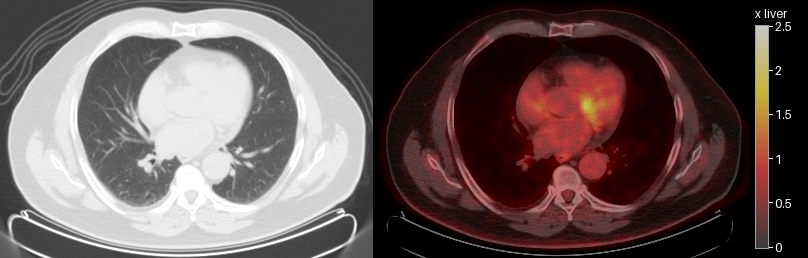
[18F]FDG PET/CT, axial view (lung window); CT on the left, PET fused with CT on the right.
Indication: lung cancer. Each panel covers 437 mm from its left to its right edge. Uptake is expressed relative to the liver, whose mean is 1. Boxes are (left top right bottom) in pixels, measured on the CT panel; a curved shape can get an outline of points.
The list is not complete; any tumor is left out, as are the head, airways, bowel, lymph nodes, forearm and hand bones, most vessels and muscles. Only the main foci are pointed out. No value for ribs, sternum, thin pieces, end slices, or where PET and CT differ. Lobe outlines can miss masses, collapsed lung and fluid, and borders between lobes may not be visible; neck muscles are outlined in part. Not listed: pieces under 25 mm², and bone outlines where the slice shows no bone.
The slice passes through the chest.
Lower lobe of the left lung (212 118 296 203): about 0.3 x liver. The lower lobe of the right lung is at (95 141 180 207), about 0.3 x liver. The middle lobe of the right lung is at (77 36 181 171), about 0.2 x liver. Upper lobe of the left lung outline 228,36 252,41 276,58 293,95 296,120 273,118 237,135 249,110 253,92 249,72 243,63 229,53 190,43 194,40: about 0.2 x liver. Heart muscle, outline 235,64 242,67 248,76 248,96 238,123 221,131 216,127 228,119 236,108 240,92 239,79 231,73 224,76 214,97 207,104 199,99 199,94 221,68, about 0.9 x liver. Left atrium (159 117 212 154): about 0.8 x liver. Right atrium, (138 76 167 125), about 0.8 x liver. Left ventricle, (194 74 239 126), about 1.1 x liver. Right ventricle (167 59 221 93): about 0.6 x liver. The aorta is at (201 153 229 179) and (167 93 188 113), about 0.8 x liver. The left paraspinal muscles are at (197 207 231 226), about 0.3 x liver. The right paraspinal muscles are at (154 208 188 228), about 0.3 x liver. Left scapula at (298 145 324 178). Right scapula: (50 156 83 188). Sternum at (171 23 195 36). Vertebrae (parts of two levels) at (180 167 205 202) and (178 173 180 181) and (178 181 187 202) and (180 203 199 214). Right ribs: (88 44 107 62) and (71 98 76 137) and outline 82,164 87,166 98,184 113,200 113,204 124,213 117,212 98,195 86,177 and (156 186 177 211). The left ribs are at (273 51 292 78) and (297 97 304 120) and (289 141 302 173) and outline 206,185 220,200 251,209 232,211 217,207 205,195.